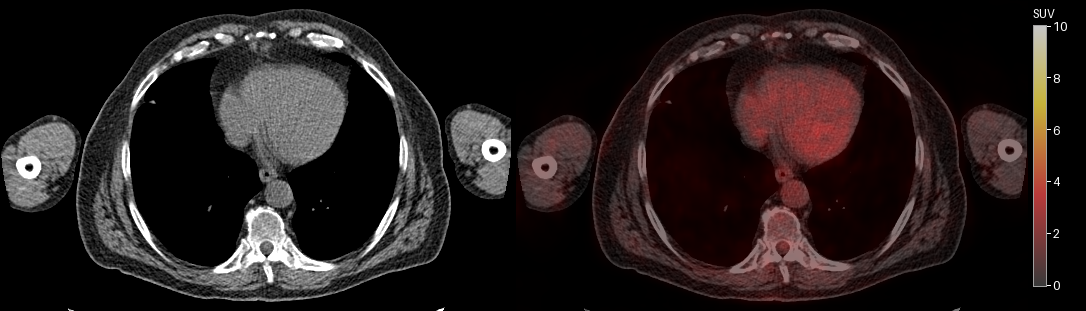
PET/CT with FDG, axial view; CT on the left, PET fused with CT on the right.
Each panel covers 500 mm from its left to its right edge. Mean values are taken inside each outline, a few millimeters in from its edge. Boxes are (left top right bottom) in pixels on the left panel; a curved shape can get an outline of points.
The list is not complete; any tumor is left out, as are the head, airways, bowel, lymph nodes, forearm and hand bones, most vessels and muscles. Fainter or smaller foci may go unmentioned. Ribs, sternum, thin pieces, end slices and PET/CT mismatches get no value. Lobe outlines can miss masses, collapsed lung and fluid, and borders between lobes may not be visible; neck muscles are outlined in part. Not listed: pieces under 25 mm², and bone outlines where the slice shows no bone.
Thoracic level.
| Structure | Location | Uptake |
|---|---|---|
| left lower lobe | (289 120 397 259) | SUVmean 0.4 |
| right lower lobe | (131 104 260 264) | SUVmean 0.5 |
| right middle lobe | (146 60 214 123) | SUVmean 0.5 |
| left upper lobe | (332 54 394 133) | SUVmean 0.4 |
| myocardium | outline 320,75 339,81 347,92 347,119 327,153 300,162 289,155 314,148 334,128 340,113 337,89 327,82 309,88 277,121 273,136 269,134 269,118 300,84 | SUVmean 1.8 |
| left atrium | (269 138 290 157) | - |
| right atrium | (218 88 265 147) | SUVmean 1.6 |
| left ventricle | (272 83 339 153) | SUVmean 2.3 |
| right ventricle | (243 66 320 119) | SUVmean 1.7 |
| aorta | (264 180 293 207) | SUVmean 1.8 |
| left deep back muscles | (274 265 317 285) | SUVmean 1.0 |
| right deep back muscles | (223 266 263 284) | SUVmean 1.1 |
| left humerus | (482 139 505 161) | SUVmean 0.7 |
| right humerus | (16 156 40 178) | SUVmean 0.9 |
| vertebrae (parts of two levels) | (244 207 289 279) and (286 255 297 267) and (241 260 250 267) | SUVmean 1.3 |
| right ribs | (132 72 156 107) and (123 143 130 179) and outline 131,204 133,204 143,221 153,244 168,260 161,256 141,233 132,216 and outline 243,240 247,242 248,249 237,267 226,272 215,271 237,251 | - |
| left ribs | outline 363,61 373,66 388,81 394,96 391,96 371,76 366,70 and (400 137 407 170) and outline 395,201 396,208 384,233 373,247 361,256 371,244 381,220 and outline 287,239 306,258 331,267 325,270 301,267 286,248 | - |